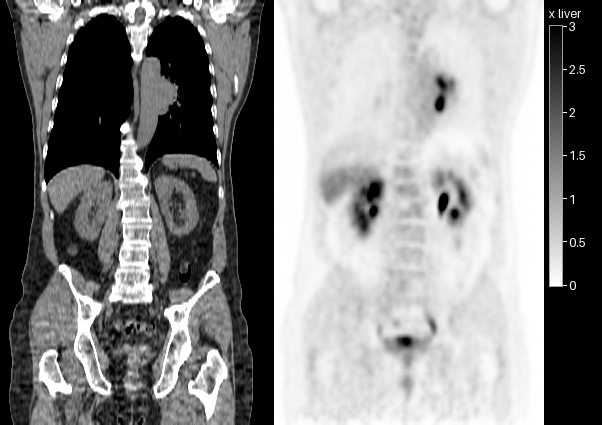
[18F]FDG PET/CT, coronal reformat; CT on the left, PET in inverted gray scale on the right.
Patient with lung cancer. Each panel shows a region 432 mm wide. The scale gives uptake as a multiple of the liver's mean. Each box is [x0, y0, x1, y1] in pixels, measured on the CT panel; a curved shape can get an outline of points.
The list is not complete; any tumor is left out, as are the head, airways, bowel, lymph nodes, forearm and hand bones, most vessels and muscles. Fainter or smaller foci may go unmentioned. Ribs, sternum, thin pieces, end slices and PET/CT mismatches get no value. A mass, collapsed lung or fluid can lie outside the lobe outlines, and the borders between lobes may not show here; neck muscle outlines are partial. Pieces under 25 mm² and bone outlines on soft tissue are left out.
The plane lies in the back part of the trunk.
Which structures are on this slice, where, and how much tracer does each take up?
The left kidney is at [155, 175, 198, 236], about 1.2 x liver. Right kidney [74, 181, 112, 240]: about 2.2 x liver. The liver is at [48, 166, 104, 211], mean uptake on this slice 1.2 times the whole liver's mean. Lower lobe of the left lung, [146, 66, 216, 171], about 0.2 x liver. Lower lobe of the right lung [45, 69, 131, 183]: about 0.3 x liver. Upper lobe of the left lung [146, 16, 209, 86]: about 0.3 x liver. Upper lobe of the right lung [63, 16, 131, 80]: about 0.3 x liver. Spleen: [162, 153, 216, 180]. The aorta is at [137, 56, 159, 149], about 0.8 x liver. The left gluteus medius is at [198, 284, 229, 349], about 0.3 x liver. Right gluteus medius [32, 272, 69, 352]: about 0.4 x liver. The left gluteus minimus is at [188, 306, 202, 346]. Right gluteus minimus at [71, 306, 76, 330]. The left psoas muscle is at [151, 203, 168, 277], about 0.3 x liver. The left iliacus muscle is at [172, 287, 194, 302], about 0.3 x liver. Right psoas muscle [98, 200, 118, 268]: about 0.4 x liver. Right iliacus muscle: [72, 272, 90, 293]. Left iliac bone, acetabulum and ischium, outline 207,272 215,272 219,280 213,286 209,286 208,290 205,290 189,309 186,322 189,334 189,352 179,366 176,380 171,390 157,399 154,393 154,384 160,380 165,353 172,333 172,325 167,315 167,309 170,309 171,306 180,306 181,303 191,300 198,293 200,287 203,286, about 0.4 x liver. Right iliac bone, acetabulum and ischium outline 59,266 66,266 69,269 75,290 79,291 83,297 89,297 92,300 96,315 93,321 90,322 89,333 99,362 99,371 109,384 109,393 98,393 97,390 93,390 86,377 82,362 76,355 74,344 78,333 78,303 72,293 70,284 59,271: about 0.5 x liver. Sacrum [110, 284, 151, 302] and [94, 303, 100, 311]: about 0.6 x liver. Left clavicle at [184, 0, 191, 2]. Left femur [189, 350, 226, 421]: about 0.2 x liver. Right femur [40, 350, 71, 396]: about 0.2 x liver. Left humerus, [209, 0, 237, 15], about 0.2 x liver. The right humerus is at [34, 0, 63, 15], about 0.2 x liver. Left scapula: [209, 9, 226, 24] and [194, 0, 202, 8] and [235, 78, 237, 90]. The right scapula is at [48, 9, 62, 21] and [71, 0, 79, 5]. Vertebrae (parts of 13 levels) [126, 0, 137, 11] and [143, 3, 153, 11] and [121, 9, 133, 21] and [140, 12, 154, 27] and [133, 25, 137, 27] and [130, 28, 147, 43] and [132, 44, 145, 55] and [133, 56, 140, 61] and [124, 137, 136, 146] and [121, 147, 139, 165] and [120, 166, 143, 180] and [119, 181, 148, 205] and [121, 203, 150, 221] and [123, 222, 150, 243] and [119, 244, 148, 268] and [115, 269, 149, 286]: about 0.8 x liver. Right ribs: [89, 6, 120, 15] and [75, 19, 82, 27] and [67, 34, 71, 43] and [61, 56, 66, 65] and [56, 75, 61, 90] and [52, 100, 56, 111] and [48, 122, 52, 130] and [43, 144, 47, 158] and [42, 181, 45, 190]. The left ribs are at [160, 9, 167, 15] and [180, 12, 192, 21] and [198, 28, 205, 36] and [206, 44, 210, 52] and [209, 66, 213, 74] and [211, 87, 216, 96] and [211, 106, 216, 118] and [213, 125, 217, 136] and [217, 150, 220, 161] and [219, 187, 222, 196].
On PET there is increased uptake at [165, 194, 174, 215], [176, 209, 185, 218] and [186, 187, 191, 205], in or next to the left kidney (brightest of these: peak above the display maximum of 3 x liver). Increased uptake in or close to the right kidney lies at [81, 181, 107, 230]; peak above the display maximum of 3 x liver.
An area of increased uptake lies in the chest, left of the midline, next to the lower lobe of the left lung, covering [160, 75, 180, 111]; peak above the display maximum of 3 x liver.
There is also increased uptake at [124, 337, 138, 346] (peak above the display maximum of 3 x liver).